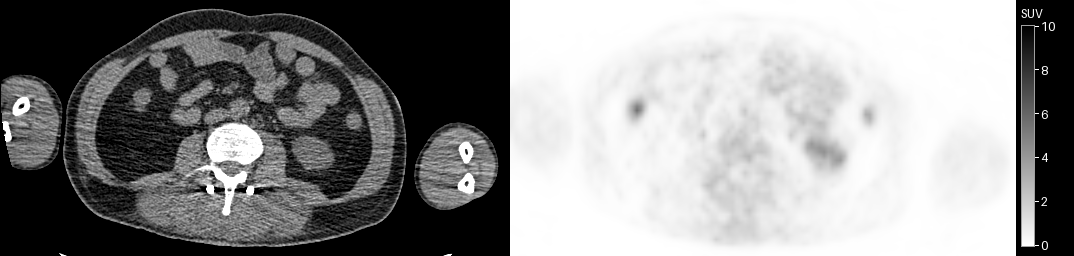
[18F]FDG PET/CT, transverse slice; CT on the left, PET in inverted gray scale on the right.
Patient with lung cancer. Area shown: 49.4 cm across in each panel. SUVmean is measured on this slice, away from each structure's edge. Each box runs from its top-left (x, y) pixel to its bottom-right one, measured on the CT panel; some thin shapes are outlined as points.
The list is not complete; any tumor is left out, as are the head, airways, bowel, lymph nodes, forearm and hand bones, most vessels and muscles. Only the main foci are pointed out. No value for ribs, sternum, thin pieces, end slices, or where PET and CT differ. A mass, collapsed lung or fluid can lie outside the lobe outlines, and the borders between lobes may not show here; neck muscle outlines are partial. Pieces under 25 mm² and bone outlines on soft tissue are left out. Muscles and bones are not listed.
The slice passes through the abdomen.
Left kidney, (294, 136) to (333, 168), SUVmean 3.3. The aorta is at (231, 99) to (250, 117), SUVmean 1.1. Inferior vena cava, (204, 107) to (227, 123), SUVmean 0.9.
Increased uptake in or close to the left kidney lies at (308, 147) to (315, 153); peak SUV 4.2 in this picture.
There is increased uptake outside the named organs at (124, 104) to (130, 113) (peak SUV 5.4 in this picture).